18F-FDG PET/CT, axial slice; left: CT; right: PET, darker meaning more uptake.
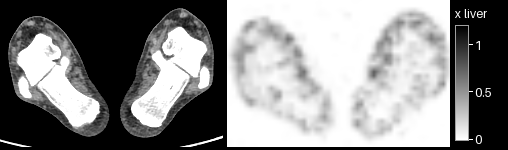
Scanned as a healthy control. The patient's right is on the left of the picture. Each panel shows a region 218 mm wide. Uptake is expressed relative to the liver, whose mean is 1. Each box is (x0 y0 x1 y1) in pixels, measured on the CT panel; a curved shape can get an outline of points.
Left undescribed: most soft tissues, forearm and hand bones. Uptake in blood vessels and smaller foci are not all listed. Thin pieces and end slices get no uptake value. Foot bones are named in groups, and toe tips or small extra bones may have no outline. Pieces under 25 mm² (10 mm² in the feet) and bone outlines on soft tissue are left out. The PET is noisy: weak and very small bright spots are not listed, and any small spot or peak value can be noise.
Ankle or foot level.
On this slice:
- Left fibula: (198 66 209 87)
- Right fibula: (18 75 30 97)
- Left tarsal bones: (131 27 205 126); about 0.1 x liver
- Right tarsal bones: (18 34 98 126); about 0.1 x liver